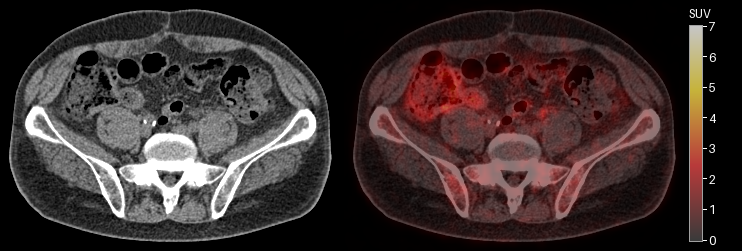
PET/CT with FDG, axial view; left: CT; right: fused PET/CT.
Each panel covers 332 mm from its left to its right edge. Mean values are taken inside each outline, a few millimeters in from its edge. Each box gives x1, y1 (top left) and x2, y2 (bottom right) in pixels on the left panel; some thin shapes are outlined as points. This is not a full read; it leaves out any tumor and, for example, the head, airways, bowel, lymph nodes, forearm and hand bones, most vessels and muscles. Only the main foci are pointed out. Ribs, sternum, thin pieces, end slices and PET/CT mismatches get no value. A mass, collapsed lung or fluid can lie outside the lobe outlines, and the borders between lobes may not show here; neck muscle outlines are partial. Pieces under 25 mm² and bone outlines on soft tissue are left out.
Pelvis.
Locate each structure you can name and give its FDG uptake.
Structures:
Left iliac artery: x1=189 y1=122 x2=197 y2=131
Right iliac artery: x1=142 y1=113 x2=154 y2=124
Left iliac vein: x1=172 y1=124 x2=191 y2=137
Right iliac vein: x1=140 y1=124 x2=151 y2=137
Left paraspinal muscles: x1=175 y1=193 x2=207 y2=221; mean SUV 0.7
Right paraspinal muscles: x1=129 y1=190 x2=162 y2=221; mean SUV 0.6
Right gluteus maximus: x1=83 y1=202 x2=101 y2=209
Left gluteus medius: x1=240 y1=142 x2=307 y2=194; mean SUV 0.5
Right gluteus medius: x1=34 y1=139 x2=97 y2=192; mean SUV 0.4
Left psoas muscle: x1=197 y1=112 x2=234 y2=151; mean SUV 0.6
Left iliacus muscle: outline 286,118 287,126 273,140 247,154 230,160 226,158 229,150; mean SUV 0.7
Right psoas muscle: x1=98 y1=107 x2=139 y2=147; mean SUV 0.8
Right iliacus muscle: outline 55,121 62,122 72,132 101,145 111,157 97,157 81,149 58,131; mean SUV 0.6
Left iliac bone: outline 300,108 308,108 314,116 313,134 305,140 272,149 252,161 242,173 225,211 212,218 211,201 215,189 231,162 256,152 281,135; mean SUV 1.1
Right iliac bone: outline 34,105 44,108 51,124 63,138 86,155 113,167 124,192 124,217 118,217 112,211 87,161 70,147 38,137 26,129 26,118; mean SUV 1.1
Sacrum: outline 149,156 158,159 193,156 195,161 224,167 225,171 210,183 199,186 194,181 182,184 176,203 168,211 163,203 162,190 156,184 138,184 120,174 123,165 144,164; mean SUV 1.0
Vertebra: outline 158,133 160,135 163,133 168,135 170,133 171,135 185,136 191,141 193,146 181,140 162,140 152,143 145,149 146,142